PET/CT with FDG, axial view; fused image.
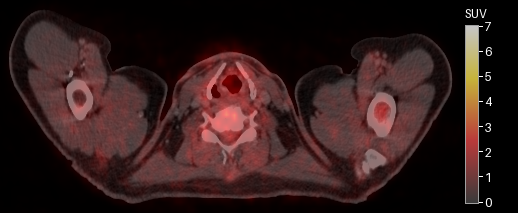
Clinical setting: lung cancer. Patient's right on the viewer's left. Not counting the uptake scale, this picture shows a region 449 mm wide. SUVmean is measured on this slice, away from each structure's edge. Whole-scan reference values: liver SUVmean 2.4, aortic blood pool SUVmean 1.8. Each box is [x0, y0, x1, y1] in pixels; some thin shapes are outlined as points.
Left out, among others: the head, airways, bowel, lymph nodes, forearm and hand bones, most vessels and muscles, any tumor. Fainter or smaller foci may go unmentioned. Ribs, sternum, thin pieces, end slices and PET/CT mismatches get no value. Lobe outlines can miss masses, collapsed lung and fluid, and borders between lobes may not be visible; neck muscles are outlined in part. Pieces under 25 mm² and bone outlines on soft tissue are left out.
Lower neck.
Left deep back muscles (part) [238, 144, 264, 170]: SUVmean 1.3. Right deep back muscles (part), [193, 147, 220, 170], SUVmean 1.1. Left humerus [368, 92, 395, 136]: SUVmean 1.6. Right humerus [66, 78, 92, 118]: SUVmean 1.0. Left scapula: [363, 150, 384, 171]. The cervical vertebrae (parts of two levels) are at [201, 108, 257, 130] and [238, 127, 255, 143] and [202, 130, 220, 143], SUVmean 2.1.